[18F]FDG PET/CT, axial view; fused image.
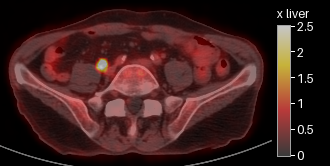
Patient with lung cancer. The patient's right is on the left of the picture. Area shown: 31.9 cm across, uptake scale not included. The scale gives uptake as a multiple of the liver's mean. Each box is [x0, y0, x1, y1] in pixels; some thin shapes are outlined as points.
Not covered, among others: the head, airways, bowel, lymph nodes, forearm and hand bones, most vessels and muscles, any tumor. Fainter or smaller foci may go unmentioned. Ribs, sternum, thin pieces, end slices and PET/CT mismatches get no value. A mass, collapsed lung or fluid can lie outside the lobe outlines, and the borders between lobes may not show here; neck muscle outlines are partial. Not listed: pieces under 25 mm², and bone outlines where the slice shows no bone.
Level of the iliac crests.
Left iliac artery at [150, 54, 160, 64]. Right iliac artery: [116, 55, 124, 63]. Left iliac vein at [135, 59, 152, 68]. Right iliac vein: [105, 65, 115, 75]. Left deep back muscles [139, 120, 167, 149]: mean uptake 0.3 times the liver's. Right deep back muscles, [98, 118, 128, 149], mean uptake 0.3 times the liver's. The left gluteus medius is at outline 238,88 243,88 243,92 235,101 201,121 190,124 193,116 202,107, mean uptake 0.3 times the liver's. Right gluteus medius: outline 29,88 41,91 63,104 74,122 69,122 56,110 35,97. Left psoas [164, 61, 190, 87]: mean uptake 0.2 times the liver's. The left iliacus is at [188, 82, 224, 96]. The right psoas is at [70, 64, 99, 90], mean uptake 0.3 times the liver's. The right iliacus is at [48, 84, 71, 94]. Left ilium, outline 250,64 255,69 252,83 202,104 179,135 172,139 168,127 178,117 187,99 206,95 225,86, mean uptake 0.5 times the liver's. Right ilium outline 17,63 22,64 46,86 81,100 88,116 97,124 94,135 88,136 63,102 47,92 20,83 15,73: mean uptake 0.5 times the liver's. Sacrum: [165, 96, 181, 111] and [88, 96, 101, 108] and [149, 100, 160, 110]. The vertebra is at [97, 65, 158, 95] and [109, 105, 124, 115] and [143, 105, 157, 116] and [131, 124, 134, 132], mean uptake 0.7 times the liver's.
Further areas of uptake in the abdomen or pelvis: [98, 59, 106, 69]; peak over 2.5 x liver, where the scale ends.